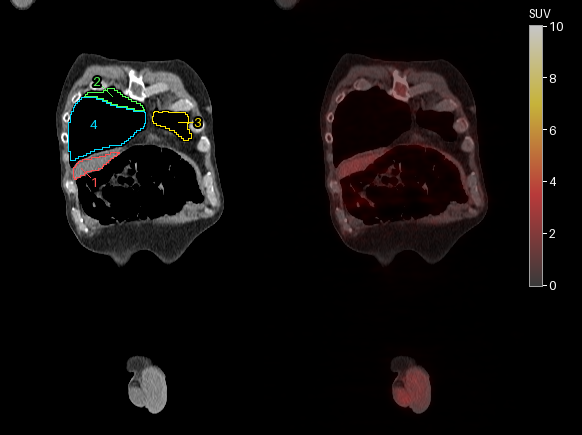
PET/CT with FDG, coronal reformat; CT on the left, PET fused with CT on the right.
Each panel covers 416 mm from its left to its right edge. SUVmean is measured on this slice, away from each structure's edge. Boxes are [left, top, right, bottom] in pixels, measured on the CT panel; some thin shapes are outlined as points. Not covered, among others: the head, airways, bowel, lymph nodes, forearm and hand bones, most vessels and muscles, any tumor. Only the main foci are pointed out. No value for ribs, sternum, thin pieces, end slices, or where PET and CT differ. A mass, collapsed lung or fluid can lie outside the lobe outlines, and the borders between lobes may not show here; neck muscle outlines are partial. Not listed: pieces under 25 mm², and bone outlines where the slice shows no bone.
The plane lies in the front part of the trunk.
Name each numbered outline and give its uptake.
1: liver, SUVmean 1.8
2: right upper lobe
3: left upper lobe, SUVmean 0.4
4: right middle lobe, SUVmean 0.3
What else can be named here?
Right lower lobe: [70, 161, 73, 164]
Sternum: [128, 71, 145, 100]
Right ribs: [71, 94, 79, 102] and [63, 112, 69, 121] and [61, 133, 67, 141] and [66, 180, 67, 186]
Left rib: [198, 122, 203, 128]